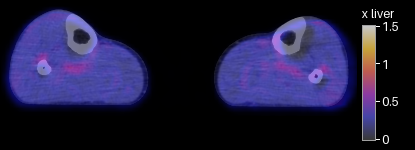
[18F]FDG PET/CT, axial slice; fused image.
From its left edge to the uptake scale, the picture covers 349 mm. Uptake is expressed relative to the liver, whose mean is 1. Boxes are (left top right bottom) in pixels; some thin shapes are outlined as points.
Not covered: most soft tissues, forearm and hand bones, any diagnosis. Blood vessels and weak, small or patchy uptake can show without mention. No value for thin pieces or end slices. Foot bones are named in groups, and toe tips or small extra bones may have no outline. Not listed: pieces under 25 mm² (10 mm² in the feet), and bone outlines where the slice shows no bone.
Lower legs.
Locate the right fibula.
At (37 60 50 74).
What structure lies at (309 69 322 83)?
Left fibula.
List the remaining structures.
Right tibia: (65 14 96 54); mean uptake 0.1 times the liver's
Left tibia: (272 17 305 54); mean uptake 0.2 times the liver's